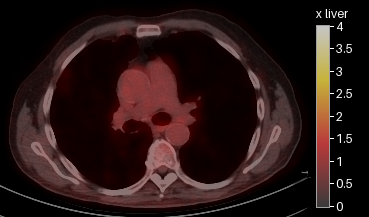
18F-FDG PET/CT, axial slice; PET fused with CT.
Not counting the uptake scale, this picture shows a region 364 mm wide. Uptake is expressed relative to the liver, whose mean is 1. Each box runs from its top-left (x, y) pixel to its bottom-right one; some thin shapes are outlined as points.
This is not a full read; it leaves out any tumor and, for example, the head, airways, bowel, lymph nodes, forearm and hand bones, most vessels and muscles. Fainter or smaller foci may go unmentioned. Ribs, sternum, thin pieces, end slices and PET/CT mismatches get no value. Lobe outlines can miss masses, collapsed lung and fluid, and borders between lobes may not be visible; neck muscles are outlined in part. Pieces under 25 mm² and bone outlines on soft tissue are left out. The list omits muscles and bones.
Chest.
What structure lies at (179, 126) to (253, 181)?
Left lower lobe, mean uptake 0.2 times the liver's.
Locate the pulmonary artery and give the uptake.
Outline (152, 62) (161, 62) (170, 69) (177, 101) (190, 115) (190, 122) (181, 122) (162, 107) (142, 117) (128, 116) (121, 121) (116, 120) (118, 115) (129, 113) (149, 91) (151, 81) (147, 67); mean uptake 0.8 times the liver's.
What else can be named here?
Right lower lobe: (65, 127) to (152, 188) and (58, 139) to (68, 152); mean uptake 0.2 times the liver's
Left upper lobe: (155, 32) to (255, 129); mean uptake 0.1 times the liver's
Aorta: (118, 69) to (149, 99) and (165, 123) to (189, 145); mean uptake 0.9 times the liver's
Right upper lobe: (50, 36) to (137, 153); mean uptake 0.2 times the liver's
Right middle lobe: (72, 114) to (98, 135)